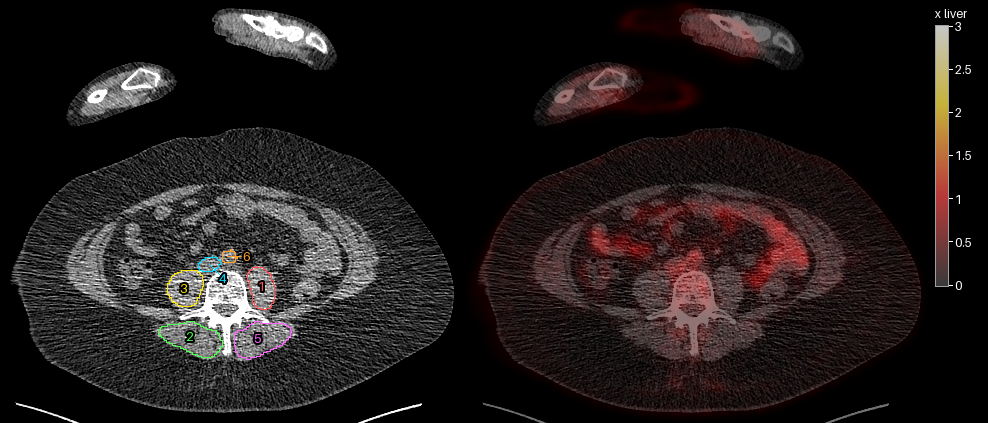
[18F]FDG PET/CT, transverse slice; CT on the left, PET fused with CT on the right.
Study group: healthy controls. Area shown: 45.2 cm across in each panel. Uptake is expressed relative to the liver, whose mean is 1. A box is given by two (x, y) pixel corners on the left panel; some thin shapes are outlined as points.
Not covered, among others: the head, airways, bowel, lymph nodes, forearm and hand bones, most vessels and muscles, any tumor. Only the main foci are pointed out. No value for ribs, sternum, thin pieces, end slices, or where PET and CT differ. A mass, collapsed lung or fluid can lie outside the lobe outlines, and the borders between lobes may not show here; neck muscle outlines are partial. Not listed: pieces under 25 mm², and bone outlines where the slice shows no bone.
The slice passes through the abdomen.
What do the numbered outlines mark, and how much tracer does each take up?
1: left psoas, mean uptake 0.1 times the liver's
2: right deep back muscles, mean uptake 0.2 times the liver's
3: right psoas, mean uptake 0.2 times the liver's
4: inferior vena cava, mean uptake 0.6 times the liver's
5: left deep back muscles, mean uptake 0.2 times the liver's
6: aorta
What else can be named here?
Vertebra: outline (225, 271) (240, 276) (246, 303) (265, 320) (251, 315) (241, 317) (239, 323) (234, 321) (228, 330) (230, 350) (226, 353) (223, 352) (225, 342) (220, 323) (210, 324) (209, 315) (182, 318) (204, 305) (208, 282); mean uptake 0.5 times the liver's